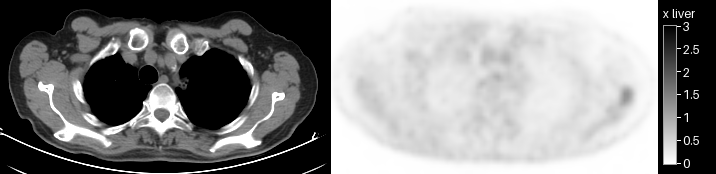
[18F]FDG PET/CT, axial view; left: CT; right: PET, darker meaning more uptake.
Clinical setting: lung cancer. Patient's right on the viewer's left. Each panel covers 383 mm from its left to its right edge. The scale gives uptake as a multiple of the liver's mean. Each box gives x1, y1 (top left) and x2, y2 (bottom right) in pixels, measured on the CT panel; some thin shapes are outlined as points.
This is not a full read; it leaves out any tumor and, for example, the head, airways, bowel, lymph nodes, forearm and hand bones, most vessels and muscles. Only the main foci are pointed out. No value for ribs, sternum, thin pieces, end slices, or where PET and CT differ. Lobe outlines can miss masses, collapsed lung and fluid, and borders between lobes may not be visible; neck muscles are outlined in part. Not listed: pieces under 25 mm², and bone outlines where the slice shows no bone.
The slice passes through the chest.
Structures:
- Left upper lobe: x1=177 y1=50 x2=250 y2=129; mean uptake 0.2 times the liver's
- Right upper lobe: x1=84 y1=54 x2=150 y2=124; mean uptake 0.3 times the liver's
- Left deep back muscles: x1=164 y1=130 x2=190 y2=147; mean uptake 0.4 times the liver's
- Right deep back muscles: x1=129 y1=128 x2=155 y2=146; mean uptake 0.4 times the liver's
- Left clavicle: x1=170 y1=33 x2=188 y2=53; mean uptake 0.6 times the liver's
- Right clavicle: x1=128 y1=29 x2=148 y2=49; mean uptake 0.6 times the liver's
- Left scapula: outline 275,92 283,93 283,98 274,103 269,117 259,122 252,131 252,137 258,142 255,145 228,143 212,150 220,140 243,134 263,119 271,110 272,95
- Right scapula: outline 40,82 53,86 52,103 69,123 103,136 109,144 105,145 98,139 81,134 75,134 68,140 58,138 55,134 63,128 64,122 51,107 48,94 39,88
- Vertebrae (parts of two levels): x1=149 y1=84 x2=174 y2=104 and x1=132 y1=102 x2=188 y2=132
- Right ribs: outline 110,43 115,43 118,46 115,52 100,58 91,64 92,60 101,50 and x1=74 y1=81 x2=83 y2=102 and outline 145,102 148,108 142,117 135,120 131,125 126,125 114,133 107,134 104,132 109,128 122,125 131,120 142,110 and x1=84 y1=114 x2=96 y2=125
- Left ribs: x1=198 y1=41 x2=209 y2=54 and x1=239 y1=57 x2=252 y2=74 and x1=250 y1=86 x2=257 y2=105 and x1=176 y1=104 x2=187 y2=119 and x1=219 y1=117 x2=244 y2=134